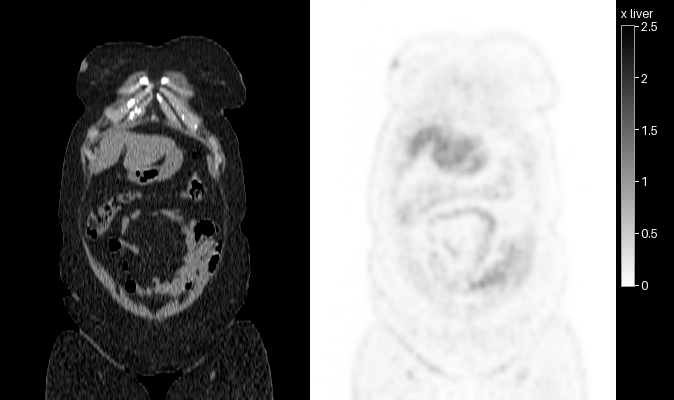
PET/CT with FDG, coronal view; CT on the left, PET in inverted gray scale on the right.
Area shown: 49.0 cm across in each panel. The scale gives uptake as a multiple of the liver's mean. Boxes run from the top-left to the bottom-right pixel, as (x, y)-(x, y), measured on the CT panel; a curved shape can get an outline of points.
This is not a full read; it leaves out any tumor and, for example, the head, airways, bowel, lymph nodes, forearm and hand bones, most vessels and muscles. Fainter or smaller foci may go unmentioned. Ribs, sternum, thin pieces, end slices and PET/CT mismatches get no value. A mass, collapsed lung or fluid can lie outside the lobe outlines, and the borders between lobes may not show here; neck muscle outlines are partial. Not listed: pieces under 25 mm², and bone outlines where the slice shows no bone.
The plane lies in the front part of the trunk.
Structures:
Liver: (92, 128)-(175, 174); mean uptake on this slice 0.7 times the whole liver's mean
Stomach: (127, 147)-(182, 183); mean uptake 0.5 times the liver's
Sternum: (146, 78)-(151, 90)